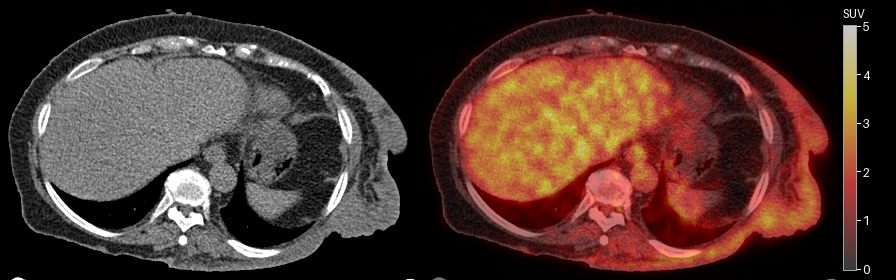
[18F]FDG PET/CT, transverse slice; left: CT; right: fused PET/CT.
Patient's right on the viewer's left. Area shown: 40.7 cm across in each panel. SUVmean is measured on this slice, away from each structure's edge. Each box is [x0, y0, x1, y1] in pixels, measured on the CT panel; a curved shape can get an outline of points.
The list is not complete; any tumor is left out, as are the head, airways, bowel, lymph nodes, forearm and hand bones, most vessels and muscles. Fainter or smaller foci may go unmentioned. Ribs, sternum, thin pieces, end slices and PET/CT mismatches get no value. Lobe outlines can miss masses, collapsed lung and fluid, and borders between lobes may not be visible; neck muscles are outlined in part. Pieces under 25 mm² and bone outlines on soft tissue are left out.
Level of the lung bases and upper abdomen.
[{"structure": "liver", "location": "[43, 57, 248, 201]", "uptake": "SUVmean 2.7"}, {"structure": "left lower lobe", "location": "outline 240,173 243,198 258,218 278,228 307,229 290,240 270,246 251,246 238,240 224,223 220,210 232,200", "uptake": "SUVmean 1.1"}, {"structure": "right lower lobe", "location": "[58, 176, 163, 227] and [165, 167, 176, 178]", "uptake": "SUVmean 1.1"}, {"structure": "spleen", "location": "[246, 182, 300, 218]", "uptake": "SUVmean 1.8"}, {"structure": "stomach", "location": "[246, 119, 297, 184]", "uptake": "SUVmean 1.1"}, {"structure": "aorta", "location": "[209, 162, 236, 192]", "uptake": "SUVmean 2.2"}, {"structure": "inferior vena cava", "location": "[174, 141, 199, 161]", "uptake": "SUVmean 2.5"}, {"structure": "left deep back muscles", "location": "[189, 227, 227, 253]", "uptake": "SUVmean 1.5"}, {"structure": "right deep back muscles", "location": "[138, 221, 177, 244]", "uptake": "SUVmean 1.2"}, {"structure": "sternum", "location": "[205, 47, 224, 54]"}, {"structure": "vertebrae (parts of three levels)", "location": "[171, 171, 207, 189] and [189, 199, 203, 204] and [169, 207, 179, 213] and [169, 213, 202, 230] and [191, 213, 200, 217] and [178, 236, 185, 244]"}, {"structure": "right ribs", "location": "[69, 59, 96, 76] and [38, 104, 50, 132] and outline 44,181 50,184 65,206 83,221 113,235 101,235 72,220 55,203 and [151, 193, 171, 220]"}, {"structure": "left ribs", "location": "[314, 76, 328, 93] and [338, 108, 351, 141] and [328, 171, 347, 212] and [204, 203, 208, 213] and [228, 240, 279, 257]"}]